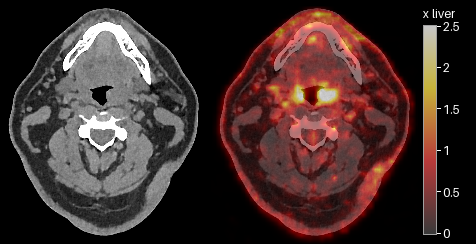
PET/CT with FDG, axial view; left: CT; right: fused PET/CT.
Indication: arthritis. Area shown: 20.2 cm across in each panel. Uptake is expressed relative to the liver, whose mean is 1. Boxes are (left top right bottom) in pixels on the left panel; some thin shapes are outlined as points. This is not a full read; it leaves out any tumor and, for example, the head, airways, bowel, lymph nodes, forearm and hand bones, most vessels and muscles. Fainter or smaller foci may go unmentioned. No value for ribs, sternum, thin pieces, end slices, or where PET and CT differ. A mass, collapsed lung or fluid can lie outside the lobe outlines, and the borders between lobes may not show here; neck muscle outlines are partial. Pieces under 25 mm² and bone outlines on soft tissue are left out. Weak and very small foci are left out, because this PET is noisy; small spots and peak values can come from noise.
Level of the upper cervical spine.
| Structure | Location |
|---|---|
| cervical vertebra | (76 114 129 153) |
A focus of increased uptake lies at the level of the upper neck, left of the midline, in front of the spine, at (105 82 127 104); peak above the display maximum of 2.5 x liver. Focal uptake at the level of the upper neck, right of the midline, in front of the spine, at (81 84 93 103): peak above the display maximum of 2.5 x liver. There is a focus of increased uptake at the level of the upper neck, over 4 cm in front of the spine, near the midline (up to 2.1 x liver), at (101 12 119 16). There is a focus of increased uptake at the level of the upper neck, over 4 cm in front of the spine, near the midline (up to 2.0 x liver), at (98 36 104 42).